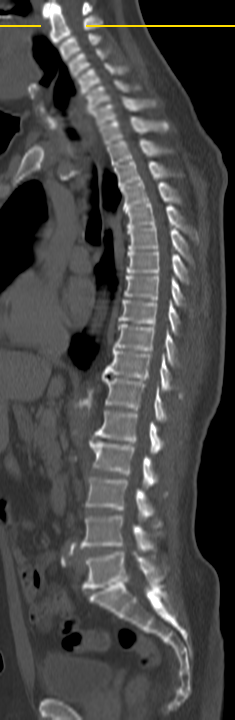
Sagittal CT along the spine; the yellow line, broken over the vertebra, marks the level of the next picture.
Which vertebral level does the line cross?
The line crosses the C2 vertebral body.
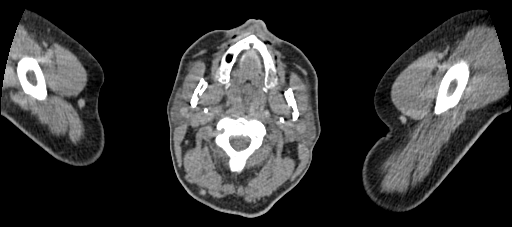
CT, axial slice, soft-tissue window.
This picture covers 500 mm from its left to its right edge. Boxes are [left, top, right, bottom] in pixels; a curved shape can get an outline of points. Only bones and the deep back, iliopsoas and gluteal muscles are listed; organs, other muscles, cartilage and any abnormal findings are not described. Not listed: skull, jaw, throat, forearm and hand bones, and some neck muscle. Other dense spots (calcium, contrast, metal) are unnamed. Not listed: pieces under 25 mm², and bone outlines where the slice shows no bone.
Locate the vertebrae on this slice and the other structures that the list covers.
C2 vertebra at [217, 118, 265, 171]. Left humerus: [436, 60, 469, 112]. The right humerus is at [17, 56, 45, 99].